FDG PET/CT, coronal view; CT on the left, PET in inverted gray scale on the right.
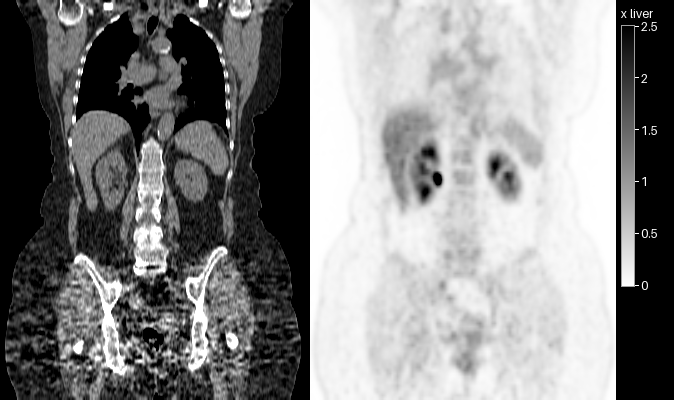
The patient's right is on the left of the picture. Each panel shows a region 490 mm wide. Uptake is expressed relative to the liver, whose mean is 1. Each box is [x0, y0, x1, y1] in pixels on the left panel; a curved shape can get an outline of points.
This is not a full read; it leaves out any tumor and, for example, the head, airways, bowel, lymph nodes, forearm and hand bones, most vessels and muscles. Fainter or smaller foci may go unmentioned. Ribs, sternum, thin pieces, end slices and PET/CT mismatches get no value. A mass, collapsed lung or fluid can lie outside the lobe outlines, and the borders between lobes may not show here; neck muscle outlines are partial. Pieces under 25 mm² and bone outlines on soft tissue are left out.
The plane lies in the middle of the trunk.
[{"structure": "left kidney", "location": "[174, 159, 207, 202]", "uptake": "mean uptake 1.4 times the liver's"}, {"structure": "right kidney", "location": "[96, 150, 127, 208]", "uptake": "mean uptake 1.3 times the liver's"}, {"structure": "liver", "location": "[72, 109, 130, 211]", "uptake": "mean uptake on this slice 1.1 times the whole liver's mean"}, {"structure": "left lower lobe", "location": "[174, 91, 226, 130]", "uptake": "mean uptake 0.3 times the liver's"}, {"structure": "right lower lobe", "location": "outline 80,87 118,87 119,91 123,91 124,87 130,87 130,90 133,91 130,102 140,103 141,106 145,103 149,118 140,131 138,152 133,128 123,115 119,115 118,111 110,111 109,108 88,108 87,111 81,111 79,118 76,118 and [135, 87, 138, 93]", "uptake": "mean uptake 0.4 times the liver's"}, {"structure": "right middle lobe", "location": "[81, 78, 118, 86]"}, {"structure": "left upper lobe", "location": "[167, 16, 224, 93]", "uptake": "mean uptake 0.2 times the liver's"}, {"structure": "right upper lobe", "location": "[81, 12, 137, 80]", "uptake": "mean uptake 0.3 times the liver's"}, {"structure": "spleen", "location": "[175, 122, 227, 174]", "uptake": "mean uptake 0.6 times the liver's"}, {"structure": "left atrium", "location": "[144, 87, 168, 105]", "uptake": "mean uptake 0.8 times the liver's"}, {"structure": "aorta", "location": "[157, 112, 174, 140] and [153, 37, 170, 49]", "uptake": "mean uptake 0.8 times the liver's"}, {"structure": "pulmonary artery", "location": "[124, 66, 154, 83] and [160, 56, 174, 71]", "uptake": "mean uptake 0.7 times the liver's"}, {"structure": "left gluteus maximus", "location": "[228, 359, 244, 390] and [239, 303, 252, 333]", "uptake": "mean uptake 0.3 times the liver's"}, {"structure": "right gluteus maximus", "location": "[59, 309, 82, 399]", "uptake": "mean uptake 0.3 times the liver's"}, {"structure": "left gluteus medius", "location": "[209, 256, 246, 327]", "uptake": "mean uptake 0.3 times the liver's"}, {"structure": "right gluteus medius", "location": "[59, 266, 94, 330]", "uptake": "mean uptake 0.3 times the liver's"}, {"structure": "left psoas", "location": "[165, 184, 178, 233]", "uptake": "mean uptake 0.3 times the liver's"}, {"structure": "left iliacus", "location": "[193, 262, 203, 274]"}, {"structure": "right psoas", "location": "[121, 178, 136, 240]", "uptake": "mean uptake 0.3 times the liver's"}, {"structure": "right iliacus", "location": "[101, 269, 110, 277]"}, {"structure": "left ilium and ischium", "location": "outline 217,247 224,247 227,252 217,259 205,281 202,306 203,315 207,322 205,328 207,341 205,358 197,368 191,371 190,368 187,368 187,362 193,349 192,325 196,306 193,300 187,296 185,284 187,278 200,277 208,265 210,256", "uptake": "mean uptake 0.4 times the liver's"}, {"structure": "right ilium and ischium", "location": "outline 79,253 90,259 103,281 118,281 119,293 111,306 110,315 118,334 118,352 123,365 126,366 126,371 123,374 117,374 116,371 106,365 102,333 104,318 102,300 89,272 82,265 75,265 75,256 78,256", "uptake": "mean uptake 0.5 times the liver's"}, {"structure": "sacrum", "location": "[136, 269, 163, 274]"}, {"structure": "left clavicle", "location": "[199, 0, 206, 5]"}, {"structure": "right clavicle", "location": "[104, 3, 112, 8]"}, {"structure": "left femur", "location": "[227, 334, 237, 349]"}, {"structure": "right femur", "location": "[74, 341, 82, 352]"}, {"structure": "left humerus", "location": "[230, 0, 250, 18]", "uptake": "mean uptake 0.2 times the liver's"}, {"structure": "right humerus", "location": "[59, 0, 82, 24]", "uptake": "mean uptake 0.3 times the liver's"}, {"structure": "vertebrae (parts of 7 levels)", "location": "[143, 141, 158, 146] and [140, 150, 163, 168] and [138, 169, 162, 190] and [138, 191, 162, 208] and [135, 209, 143, 221] and [156, 209, 160, 221] and [133, 228, 162, 246] and [135, 247, 167, 265]", "uptake": "mean uptake 0.7 times the liver's"}, {"structure": "right ribs", "location": "[111, 16, 118, 21] and [97, 28, 102, 33] and [86, 44, 91, 49] and [81, 56, 85, 61] and [78, 69, 82, 74] and [75, 81, 79, 86] and [73, 97, 77, 105] and [72, 116, 74, 124] and [68, 137, 71, 146] and [70, 162, 73, 174]"}, {"structure": "left ribs", "location": "[190, 19, 197, 24] and [206, 31, 211, 36] and [217, 47, 221, 52] and [220, 59, 224, 65] and [223, 72, 227, 77] and [225, 84, 228, 93] and [225, 100, 229, 108] and [226, 119, 229, 127] and [230, 141, 233, 149] and [228, 169, 231, 177]"}]
On PET there is increased uptake at [182, 159, 188, 171] and [196, 172, 200, 177], in or next to the left kidney (brightest of these: peak over 2.5 x liver, where the scale ends). On PET there is increased uptake at [111, 187, 118, 196], [112, 147, 123, 155] and [123, 172, 131, 183], in or next to the right kidney (brightest of these: peak over 2.5 x liver, where the scale ends).